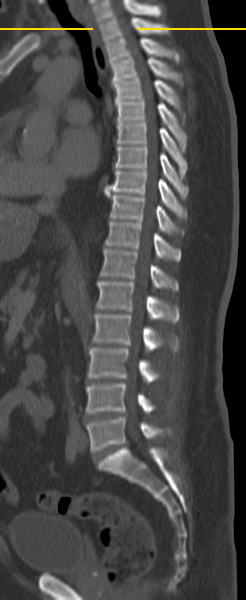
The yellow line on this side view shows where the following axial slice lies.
Level: T2.
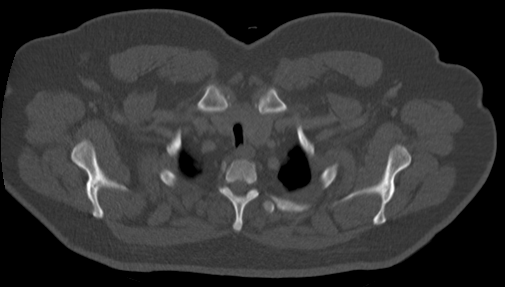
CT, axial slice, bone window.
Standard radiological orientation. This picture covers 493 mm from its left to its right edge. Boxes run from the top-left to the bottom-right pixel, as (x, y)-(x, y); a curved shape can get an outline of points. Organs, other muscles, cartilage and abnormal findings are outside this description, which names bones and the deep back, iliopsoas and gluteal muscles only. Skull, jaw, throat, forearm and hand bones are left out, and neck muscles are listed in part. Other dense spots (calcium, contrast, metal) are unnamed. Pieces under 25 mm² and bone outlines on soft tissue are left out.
[{"structure": "T2 vertebra", "location": "(226, 159)-(256, 183) and outline (218, 187) (227, 187) (235, 196) (257, 192) (256, 197) (243, 205) (240, 215) (242, 224) (239, 229) (234, 228) (237, 218) (234, 204) (227, 195) (218, 191)"}, {"structure": "part of T3", "location": "(263, 201)-(273, 211)"}, {"structure": "left 1st rib", "location": "(298, 127)-(313, 155)"}, {"structure": "left 2nd rib", "location": "(321, 164)-(336, 187)"}, {"structure": "left 3rd rib", "location": "(271, 196)-(307, 211)"}, {"structure": "right 1st rib", "location": "(167, 133)-(180, 155)"}, {"structure": "right 2nd rib", "location": "(160, 170)-(174, 184)"}, {"structure": "left clavicle", "location": "(257, 88)-(288, 113)"}, {"structure": "right clavicle", "location": "(195, 85)-(228, 111)"}, {"structure": "left scapula", "location": "outline (394, 145) (407, 150) (410, 162) (394, 177) (394, 192) (384, 208) (385, 220) (373, 223) (380, 206) (375, 194) (354, 195) (332, 208) (335, 201) (377, 181)"}, {"structure": "right scapula", "location": "outline (83, 139) (94, 146) (97, 162) (106, 174) (127, 189) (103, 189) (99, 193) (102, 217) (93, 214) (86, 194) (87, 173) (71, 158) (73, 147)"}, {"structure": "left deep back muscles", "location": "(244, 202)-(274, 231)"}, {"structure": "right deep back muscles", "location": "(197, 196)-(233, 226)"}]